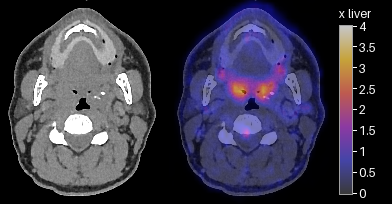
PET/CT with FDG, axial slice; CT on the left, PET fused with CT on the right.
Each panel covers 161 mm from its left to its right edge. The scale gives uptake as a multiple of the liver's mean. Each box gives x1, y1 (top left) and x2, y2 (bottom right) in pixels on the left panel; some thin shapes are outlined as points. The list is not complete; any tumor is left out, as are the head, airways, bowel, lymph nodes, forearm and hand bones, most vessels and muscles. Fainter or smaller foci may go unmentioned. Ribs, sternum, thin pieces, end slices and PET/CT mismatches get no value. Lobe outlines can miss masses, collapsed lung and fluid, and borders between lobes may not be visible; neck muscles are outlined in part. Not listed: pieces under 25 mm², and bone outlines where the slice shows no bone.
Level of the middle cervical spine.
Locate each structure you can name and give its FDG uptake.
Cervical vertebra: x1=65 y1=115 x2=92 y2=134 and x1=49 y1=134 x2=63 y2=143 and x1=95 y1=135 x2=107 y2=143; mean uptake 0.6 times the liver's
Focal uptake at the level of the middle of the neck, near the midline, in front of the spine, at x1=59 y1=77 x2=107 y2=101: peak uptake 3.1 times the liver's mean. Focal uptake at the level of the middle of the neck, over 4 cm in front of the spine, left of the midline, at x1=106 y1=64 x2=115 y2=75: peak uptake 2.0 times the liver's mean. There is a focus of increased uptake at the level of the middle of the neck, over 4 cm in front of the spine (peak uptake 1.8 times the liver's mean), at x1=50 y1=70 x2=56 y2=78.